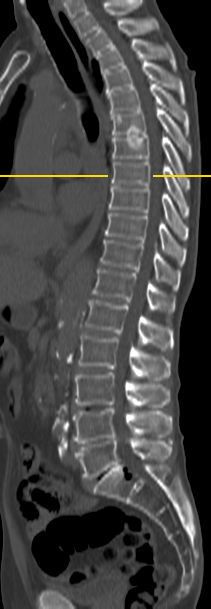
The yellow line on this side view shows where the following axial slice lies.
The slice is at T8.
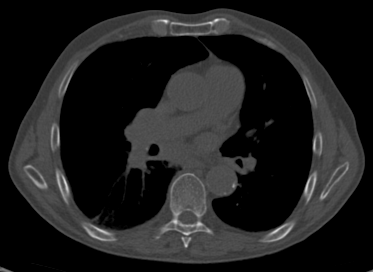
Axial CT, bone window.
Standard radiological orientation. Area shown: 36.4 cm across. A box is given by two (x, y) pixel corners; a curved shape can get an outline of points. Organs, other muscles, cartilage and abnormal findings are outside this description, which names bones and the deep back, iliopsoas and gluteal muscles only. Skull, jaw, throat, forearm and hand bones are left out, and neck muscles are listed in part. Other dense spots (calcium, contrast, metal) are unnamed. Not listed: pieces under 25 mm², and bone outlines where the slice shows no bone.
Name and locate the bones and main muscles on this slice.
| Structure | Location |
|---|---|
| part of T7 | (182, 237)-(190, 247) |
| T8 vertebra | (154, 174)-(213, 238) |
| left 4th rib | (259, 38)-(274, 48) |
| left 5th rib | (304, 77)-(316, 107) |
| left 6th rib | (313, 132)-(321, 156) |
| left 7th rib | (304, 172)-(315, 204) |
| left 8th rib | (259, 222)-(293, 241) |
| right 5th rib | (59, 65)-(75, 97) |
| right 6th rib | (51, 123)-(58, 151) |
| right 7th rib | (56, 171)-(69, 204) |
| right 8th rib | (83, 223)-(116, 241) |
| sternum | (169, 21)-(210, 35) |
| left scapula | outline (345, 162) (348, 163) (347, 170) (332, 186) (326, 196) (320, 199) (320, 195) (334, 171) |
| right scapula | (24, 165)-(47, 189) |
| left deep back muscles | (191, 235)-(235, 253) |
| right deep back muscles | (140, 234)-(179, 251) |